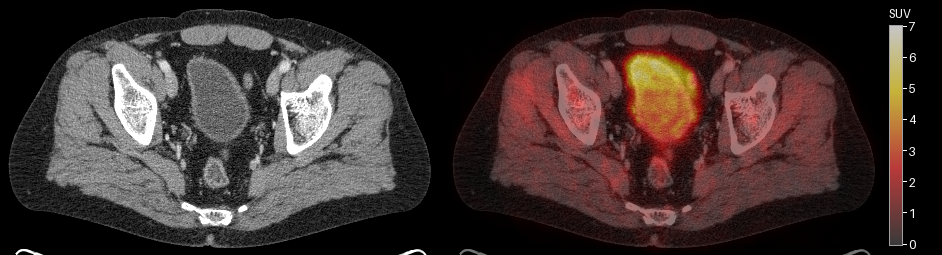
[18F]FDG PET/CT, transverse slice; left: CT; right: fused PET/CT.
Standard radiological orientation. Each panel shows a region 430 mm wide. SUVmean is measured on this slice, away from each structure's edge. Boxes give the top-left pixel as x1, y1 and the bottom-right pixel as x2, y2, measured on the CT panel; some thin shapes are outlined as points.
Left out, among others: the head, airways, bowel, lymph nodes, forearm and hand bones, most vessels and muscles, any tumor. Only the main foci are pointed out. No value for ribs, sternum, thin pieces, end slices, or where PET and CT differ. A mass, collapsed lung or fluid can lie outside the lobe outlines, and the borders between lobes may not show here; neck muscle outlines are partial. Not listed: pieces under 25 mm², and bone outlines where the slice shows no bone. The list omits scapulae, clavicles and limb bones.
Pelvic level.
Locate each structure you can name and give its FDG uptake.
Left iliac artery at x1=279 y1=61 x2=290 y2=72. Right iliac artery: x1=159 y1=61 x2=169 y2=72. The left iliac vein is at x1=265 y1=70 x2=281 y2=96. Right iliac vein: x1=165 y1=72 x2=177 y2=97. Left gluteus maximus, x1=244 y1=152 x2=391 y2=226, SUVmean 0.7. The right gluteus maximus is at x1=54 y1=132 x2=183 y2=225, SUVmean 0.8. Left gluteus medius, x1=332 y1=81 x2=387 y2=156, SUVmean 1.0. Right gluteus medius, x1=59 y1=70 x2=101 y2=142, SUVmean 1.5. Left gluteus minimus outline 344,75 354,80 351,114 331,142 313,149 330,125 338,103 339,80: SUVmean 1.4. Right gluteus minimus, x1=90 y1=61 x2=126 y2=136, SUVmean 1.5. The left iliopsoas is at x1=282 y1=52 x2=341 y2=89, SUVmean 0.8. The right iliopsoas is at x1=110 y1=46 x2=161 y2=96, SUVmean 0.9. The left hip bone is at x1=281 y1=73 x2=332 y2=152, SUVmean 1.2. Right hip bone x1=111 y1=64 x2=155 y2=143: SUVmean 1.5. Sacrum, x1=181 y1=203 x2=232 y2=225 and x1=238 y1=206 x2=246 y2=211, SUVmean 0.9.
There is also increased uptake at x1=183 y1=55 x2=249 y2=107 (peak SUV 6.0 in this picture).